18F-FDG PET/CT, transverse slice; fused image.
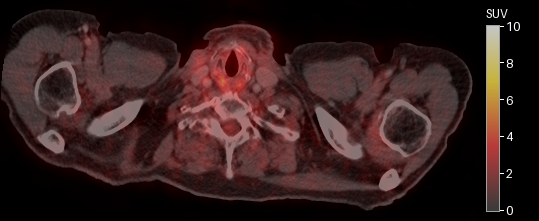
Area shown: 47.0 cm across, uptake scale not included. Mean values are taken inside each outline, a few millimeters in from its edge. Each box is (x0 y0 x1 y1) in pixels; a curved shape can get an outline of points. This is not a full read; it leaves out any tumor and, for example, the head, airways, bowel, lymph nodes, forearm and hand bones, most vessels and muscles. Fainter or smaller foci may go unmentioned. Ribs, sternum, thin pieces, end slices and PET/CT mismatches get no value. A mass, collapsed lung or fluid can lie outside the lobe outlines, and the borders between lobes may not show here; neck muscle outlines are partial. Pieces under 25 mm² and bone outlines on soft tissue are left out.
Level of the thoracic inlet.
The left paraspinal muscles are at (235 142 267 174), mean SUV 1.2. Right paraspinal muscles, (189 136 219 167), mean SUV 1.5. Left clavicle, outline 318,106 370,153 351,158 339,152 323,131 316,113, mean SUV 0.8. Right clavicle (81 99 142 135): mean SUV 0.6. The left humerus is at (379 99 430 156), mean SUV 0.6. Right humerus (34 61 79 118): mean SUV 0.5. The left scapula is at (380 169 399 190), mean SUV 0.8. Right scapula, (40 129 63 153), mean SUV 0.6. The vertebrae (parts of two levels) are at (214 93 250 118) and outline 240,118 247,118 259,131 260,138 246,138 233,148 231,177 228,177 223,142 208,132 192,130 189,125 195,119 214,119 224,135 234,136 243,127 238,121, mean SUV 1.4. Right rib: (181 98 218 111) and (178 116 195 127). The left rib is at (269 106 283 116) and outline 249,110 252,110 253,114 263,122 275,127 288,127 297,133 297,137 291,140 276,134 275,130 265,127 251,118.
There is a focus of increased uptake in the lower neck, near the midline (SUV up to 4.9 here), at (219 76 225 87).